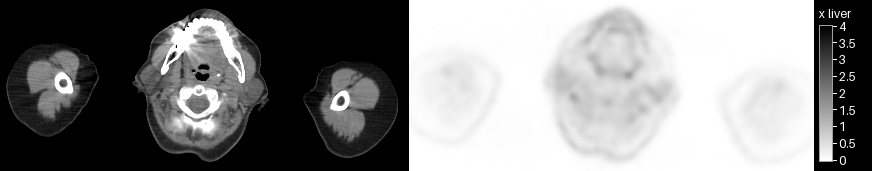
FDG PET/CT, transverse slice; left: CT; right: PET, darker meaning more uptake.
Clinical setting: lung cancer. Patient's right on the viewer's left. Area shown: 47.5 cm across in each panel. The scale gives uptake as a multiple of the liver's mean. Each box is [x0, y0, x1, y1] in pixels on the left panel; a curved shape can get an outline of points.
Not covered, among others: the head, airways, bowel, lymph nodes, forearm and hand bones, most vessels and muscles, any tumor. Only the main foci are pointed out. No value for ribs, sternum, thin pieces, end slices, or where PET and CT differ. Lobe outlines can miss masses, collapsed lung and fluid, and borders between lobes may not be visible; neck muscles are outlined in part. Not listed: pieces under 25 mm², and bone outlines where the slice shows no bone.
Level of the upper cervical spine.
| Structure | Location |
|---|---|
| left humerus | [331, 91, 349, 110] |
| right humerus | [55, 73, 72, 93] |
| cervical vertebrae (parts of two levels) | [191, 85, 206, 94] and outline 183,87 189,88 191,92 182,101 183,104 193,113 200,114 210,106 206,94 210,89 217,93 219,103 217,107 204,116 193,117 187,114 178,103 181,100 180,90 |
Focal uptake at the level of the upper neck, left of the midline, in front of the spine, at [217, 72, 222, 77]: peak uptake 1.6 times the liver's mean.